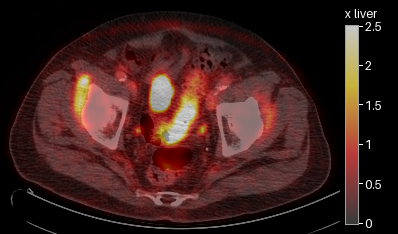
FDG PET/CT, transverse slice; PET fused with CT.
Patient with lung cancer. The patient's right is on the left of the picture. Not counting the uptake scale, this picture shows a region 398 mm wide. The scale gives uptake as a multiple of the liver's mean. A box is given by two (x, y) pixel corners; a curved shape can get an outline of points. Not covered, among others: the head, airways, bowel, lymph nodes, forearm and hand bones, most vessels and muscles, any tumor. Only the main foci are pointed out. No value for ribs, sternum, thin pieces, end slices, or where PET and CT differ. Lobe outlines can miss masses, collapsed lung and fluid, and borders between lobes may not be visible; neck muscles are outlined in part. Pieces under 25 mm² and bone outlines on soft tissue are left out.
The slice passes through the pelvis.
Outlined structures:
- Urinary bladder: (157, 82)-(166, 90)
- Left external iliac or femoral artery: (215, 79)-(229, 90)
- Right external iliac or femoral artery: (116, 72)-(126, 80)
- Left external iliac or femoral vein: (206, 90)-(218, 110)
- Right iliac or femoral vein: (124, 81)-(136, 96)
- Left gluteus maximus: (200, 157)-(305, 203); mean uptake 0.3 times the liver's
- Right gluteus maximus: outline (41, 143) (68, 150) (108, 172) (130, 190) (135, 200) (128, 202) (116, 198) (55, 170) (41, 157); mean uptake 0.3 times the liver's
- Left gluteus medius: (270, 104)-(303, 160); mean uptake 0.3 times the liver's
- Right gluteus medius: (36, 86)-(64, 143); mean uptake 0.3 times the liver's
- Left gluteus minimus: outline (279, 100) (286, 102) (286, 108) (278, 134) (265, 150) (252, 154) (251, 151) (263, 134); mean uptake 0.5 times the liver's
- Right gluteus minimus: (62, 88)-(91, 140); mean uptake 0.5 times the liver's
- Left iliopsoas: (221, 76)-(272, 101); mean uptake 0.3 times the liver's
- Right iliopsoas: (78, 66)-(124, 96); mean uptake 0.4 times the liver's
- Left ilium and acetabulum: (217, 98)-(262, 156); mean uptake 0.3 times the liver's
- Right ilium and acetabulum: (82, 84)-(127, 148); mean uptake 0.5 times the liver's
- Sacrum: outline (138, 190) (149, 195) (171, 192) (180, 195) (195, 194) (197, 197) (186, 198) (177, 205) (173, 205) (172, 198) (163, 196) (159, 199) (160, 203) (158, 204) (146, 195) (138, 196) (136, 194)
On PET there is increased uptake at (150, 76)-(172, 110), in or next to the urinary bladder (peak above 2.5 times the liver's mean, the top of the scale).
Further areas of uptake in the abdomen or pelvis: (162, 101)-(194, 142), (79, 77)-(87, 86) and (78, 97)-(81, 107); brightest of these: peak above 2.5 times the liver's mean, the top of the scale.